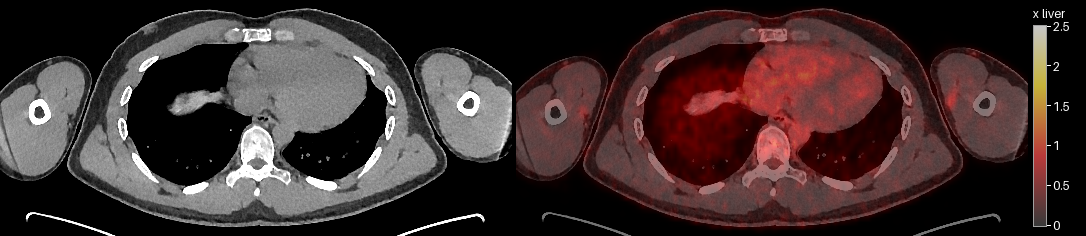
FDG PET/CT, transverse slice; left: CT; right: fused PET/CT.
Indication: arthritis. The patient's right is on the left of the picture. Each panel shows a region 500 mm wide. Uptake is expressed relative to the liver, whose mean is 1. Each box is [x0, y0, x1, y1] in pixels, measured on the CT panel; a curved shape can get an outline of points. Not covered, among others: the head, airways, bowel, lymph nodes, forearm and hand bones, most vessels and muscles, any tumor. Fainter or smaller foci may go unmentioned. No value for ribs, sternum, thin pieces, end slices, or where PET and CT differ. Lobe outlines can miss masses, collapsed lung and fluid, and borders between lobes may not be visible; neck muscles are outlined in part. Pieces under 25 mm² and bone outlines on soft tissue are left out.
Level of the lung bases and upper abdomen.
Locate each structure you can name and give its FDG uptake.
Liver: [167, 87, 226, 120]. Left lower lobe, [282, 115, 386, 180], mean uptake 0.3 times the liver's. The right lower lobe is at [127, 78, 249, 184], mean uptake 0.4 times the liver's. The right middle lobe is at [144, 43, 243, 83], mean uptake 0.3 times the liver's. Left upper lobe: [353, 78, 386, 117]. The myocardium is at outline 337,59 353,62 364,74 364,96 353,112 339,123 322,129 300,129 283,120 275,106 275,93 281,85 304,68, mean uptake 0.6 times the liver's. Right atrium [231, 65, 267, 103]: mean uptake 0.8 times the liver's. Left ventricle [286, 67, 357, 120]: mean uptake 0.5 times the liver's. Right ventricle [252, 45, 337, 93]: mean uptake 0.7 times the liver's. Aorta [273, 124, 294, 143]: mean uptake 0.8 times the liver's. Inferior vena cava, [235, 99, 261, 122], mean uptake 0.6 times the liver's. Left deep back muscles [263, 179, 317, 209]: mean uptake 0.2 times the liver's. The right deep back muscles are at [203, 179, 253, 209], mean uptake 0.2 times the liver's. Left humerus [457, 92, 479, 115]: mean uptake 0.1 times the liver's. Right humerus [27, 99, 49, 125]: mean uptake 0.1 times the liver's. Sternum: [243, 29, 270, 41]. Vertebra [239, 127, 274, 161] and [230, 166, 289, 183]: mean uptake 0.7 times the liver's. Right ribs at [140, 56, 157, 70] and [121, 87, 131, 106] and [118, 119, 126, 140] and [132, 153, 157, 181] and [183, 182, 208, 193]. Left ribs at [355, 57, 374, 75] and [385, 87, 394, 104] and [385, 116, 394, 138] and [358, 148, 380, 177] and [305, 176, 336, 189].